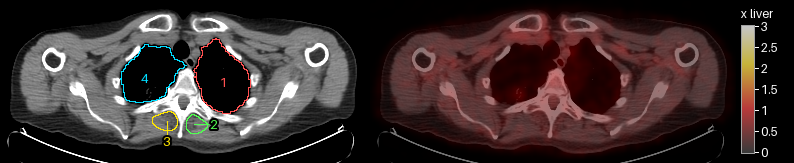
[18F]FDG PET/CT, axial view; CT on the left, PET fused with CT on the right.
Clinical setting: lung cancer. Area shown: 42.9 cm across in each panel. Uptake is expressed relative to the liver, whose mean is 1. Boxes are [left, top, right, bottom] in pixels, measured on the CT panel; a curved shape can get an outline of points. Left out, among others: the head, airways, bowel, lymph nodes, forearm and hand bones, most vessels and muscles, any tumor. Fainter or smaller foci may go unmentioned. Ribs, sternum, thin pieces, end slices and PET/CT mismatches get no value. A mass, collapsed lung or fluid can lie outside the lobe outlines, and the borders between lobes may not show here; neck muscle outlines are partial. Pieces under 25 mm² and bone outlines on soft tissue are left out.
Thoracic level.
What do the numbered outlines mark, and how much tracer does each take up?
1: upper lobe of the left lung, about 0.3 x liver
2: left paraspinal muscles, about 0.3 x liver
3: right paraspinal muscles, about 0.4 x liver
4: upper lobe of the right lung, about 0.3 x liver
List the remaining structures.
Left clavicle: [194, 18, 227, 31]; about 0.2 x liver
Right clavicle: [139, 15, 171, 31]; about 0.3 x liver
Left humerus: [305, 43, 328, 66]; about 0.2 x liver
Right humerus: [42, 48, 65, 71]; about 0.2 x liver
Left scapula: outline 290,81 297,84 292,96 285,97 268,119 262,123 254,124 242,134 241,131 247,126 273,112 284,88
Right scapula: outline 76,81 83,86 90,109 101,119 116,125 126,136 125,138 112,124 96,118 89,110 85,99 73,93 70,83
Vertebrae (parts of two levels): [173, 70, 196, 94] and outline 175,97 180,110 187,108 191,97 209,117 205,119 194,111 189,112 183,120 179,137 180,121 176,112 171,109 154,111 157,106 170,102; about 0.6 x liver
Right ribs: [126, 46, 139, 60] and [113, 79, 119, 87] and [136, 89, 172, 112] and [115, 96, 125, 104]
Left ribs: [226, 46, 240, 60] and [250, 75, 256, 86] and outline 198,95 201,101 217,115 226,114 237,116 240,119 228,121 211,116 198,103 and [246, 98, 255, 107]